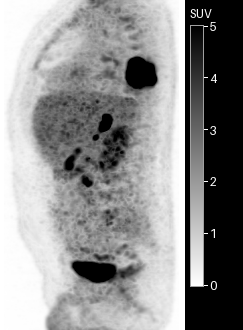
FDG PET maximum intensity projection (MIP), lateral view, front of the body on the left, shoulders to thighs, in inverted gray scale.
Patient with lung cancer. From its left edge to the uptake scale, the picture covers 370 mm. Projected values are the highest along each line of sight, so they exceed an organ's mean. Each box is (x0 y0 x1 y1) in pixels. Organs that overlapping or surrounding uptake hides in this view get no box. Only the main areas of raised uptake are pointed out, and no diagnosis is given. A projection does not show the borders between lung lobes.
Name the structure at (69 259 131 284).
Urinary bladder, peak above SUV 5, the top of the scale.
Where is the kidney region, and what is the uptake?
At (91 119 131 179); peak above SUV 5, the top of the scale.
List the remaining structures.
Liver: (27 85 143 180); projected value about SUV 2.9
Increased uptake at the level of the chest covers (123 55 157 91) (peak above SUV 5, the top of the scale). There is a focus of increased uptake at the level of the abdomen (peak above SUV 5, the top of the scale), at (91 134 99 140). There is a focus of increased uptake at the level of the chest (peak SUV 3.7 in this picture), at (112 58 119 66). There is a focus of increased uptake at the level of the chest (peak SUV 3.5 in this picture), at (103 71 115 80).
Further areas of uptake project over the abdomen or pelvis at (63 146 81 171) and (80 175 92 187); highest among them: peak above SUV 5, the top of the scale.